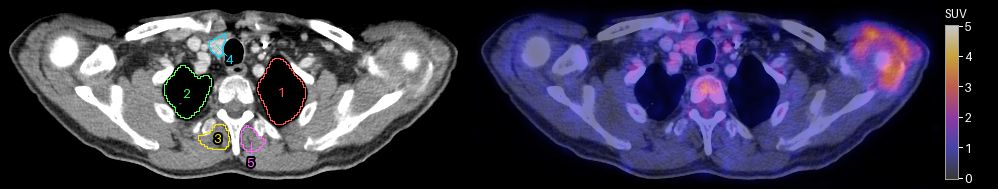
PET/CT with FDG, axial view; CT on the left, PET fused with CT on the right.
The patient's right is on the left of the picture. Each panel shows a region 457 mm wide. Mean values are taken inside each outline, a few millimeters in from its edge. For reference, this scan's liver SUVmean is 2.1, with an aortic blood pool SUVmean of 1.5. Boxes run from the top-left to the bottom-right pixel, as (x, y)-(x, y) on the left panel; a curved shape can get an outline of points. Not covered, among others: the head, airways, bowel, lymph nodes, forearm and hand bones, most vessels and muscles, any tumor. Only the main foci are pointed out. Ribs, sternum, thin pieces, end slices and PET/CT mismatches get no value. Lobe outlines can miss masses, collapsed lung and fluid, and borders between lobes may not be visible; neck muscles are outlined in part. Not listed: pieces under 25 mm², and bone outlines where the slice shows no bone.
Level of the thoracic inlet.
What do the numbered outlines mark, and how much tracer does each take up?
1: left upper lobe, SUVmean 0.4, well below the liver
2: right upper lobe, SUVmean 0.5, well below the liver
3: right deep back muscles, SUVmean 0.6
4: right thyroid lobe, SUVmean 1.9, similar to the liver
5: left deep back muscles, SUVmean 0.9
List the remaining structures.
Left thyroid lobe: (242, 35)-(247, 41) and (226, 33)-(230, 40)
Left clavicle: (310, 21)-(353, 49); SUVmean 0.5
Right clavicle: (125, 18)-(210, 40); SUVmean 0.4
Left humerus: (396, 46)-(422, 76); SUVmean 1.7
Right humerus: (46, 33)-(80, 70); SUVmean 0.5
Left scapula: outline (419, 43) (429, 53) (432, 62) (431, 75) (420, 90) (403, 95) (368, 115) (334, 143) (320, 149) (306, 144) (309, 138) (316, 140) (337, 125) (334, 107) (344, 93) (354, 94) (350, 111) (353, 113) (366, 110) (383, 95) (403, 88) (407, 79) (423, 66) (422, 56) (414, 46) and (362, 52)-(389, 78); SUVmean 1.0
Right scapula: outline (76, 86) (91, 87) (95, 96) (103, 101) (108, 100) (109, 86) (119, 87) (122, 90) (123, 118) (135, 132) (156, 142) (157, 146) (146, 148) (133, 141) (98, 107) (82, 98) (76, 92) and (79, 44)-(114, 77); SUVmean 0.8
Vertebrae (parts of two levels): (218, 76)-(253, 103) and outline (218, 113) (232, 119) (239, 119) (243, 115) (253, 115) (240, 127) (236, 144) (232, 143) (229, 127) (222, 118) (218, 117) and (203, 119)-(214, 132) and (254, 121)-(262, 135); SUVmean 2.1
Right ribs: (153, 67)-(173, 83) and (157, 105)-(174, 121) and (194, 124)-(200, 131)
Left ribs: (290, 64)-(313, 83) and (298, 102)-(316, 124) and (260, 119)-(279, 137)
Focal uptake at the level of the lower neck or upper chest, 16 cm left of the midline, at (394, 29)-(405, 38): peak SUV 3.5 in this picture. Focal uptake at the level of the lower neck or upper chest, 19 cm left of the midline, next to the left scapula, at (426, 41)-(434, 54): peak SUV 3.1 in this picture.